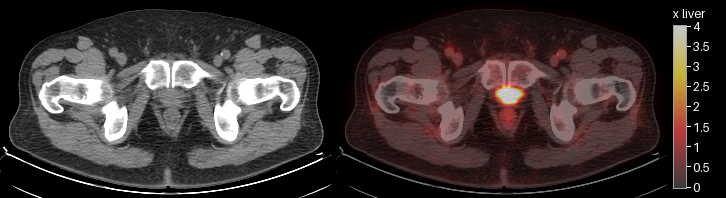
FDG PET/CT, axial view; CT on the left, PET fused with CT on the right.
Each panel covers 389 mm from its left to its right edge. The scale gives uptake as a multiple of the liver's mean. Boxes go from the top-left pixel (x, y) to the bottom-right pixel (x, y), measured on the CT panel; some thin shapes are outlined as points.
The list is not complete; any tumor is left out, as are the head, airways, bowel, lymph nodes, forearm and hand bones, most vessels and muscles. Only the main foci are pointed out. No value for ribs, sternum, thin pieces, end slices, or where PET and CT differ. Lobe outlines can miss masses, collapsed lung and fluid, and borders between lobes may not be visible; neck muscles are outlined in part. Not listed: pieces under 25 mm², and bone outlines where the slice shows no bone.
Pelvis.
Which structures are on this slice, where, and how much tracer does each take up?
Anatomy and uptake:
- Urinary bladder: (171, 90) to (183, 96)
- Left femoral artery: (221, 50) to (229, 58)
- Right femoral artery: (109, 48) to (117, 56)
- Left femoral vein: (213, 55) to (222, 65)
- Right femoral vein: (115, 53) to (126, 64)
- Left gluteus maximus: outline (294, 114) (298, 115) (300, 121) (296, 133) (283, 144) (251, 159) (201, 168) (193, 166) (190, 161) (189, 155) (193, 150) (231, 146) (258, 128); mean uptake 0.3 times the liver's
- Right gluteus maximus: (40, 115) to (150, 167); mean uptake 0.3 times the liver's
- Left iliopsoas: (234, 48) to (263, 74); mean uptake 0.3 times the liver's
- Right iliopsoas: (82, 48) to (105, 72); mean uptake 0.3 times the liver's
- Left ischium: (214, 102) to (240, 141); mean uptake 0.4 times the liver's
- Left pubic bone: (172, 61) to (208, 88); mean uptake 0.5 times the liver's
- Right ischium: (104, 103) to (126, 141); mean uptake 0.4 times the liver's
- Right pubic bone: (141, 60) to (169, 89); mean uptake 0.6 times the liver's
- Left femur: (228, 77) to (298, 110); mean uptake 0.2 times the liver's
- Right femur: (39, 76) to (106, 112); mean uptake 0.3 times the liver's
On PET there is increased uptake at (160, 86) to (187, 104), in or next to the urinary bladder (peak above 4 times the liver's mean, the top of the scale).